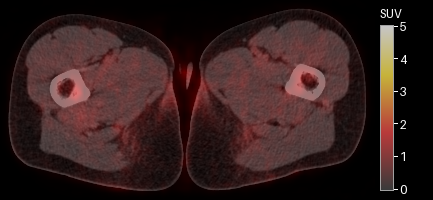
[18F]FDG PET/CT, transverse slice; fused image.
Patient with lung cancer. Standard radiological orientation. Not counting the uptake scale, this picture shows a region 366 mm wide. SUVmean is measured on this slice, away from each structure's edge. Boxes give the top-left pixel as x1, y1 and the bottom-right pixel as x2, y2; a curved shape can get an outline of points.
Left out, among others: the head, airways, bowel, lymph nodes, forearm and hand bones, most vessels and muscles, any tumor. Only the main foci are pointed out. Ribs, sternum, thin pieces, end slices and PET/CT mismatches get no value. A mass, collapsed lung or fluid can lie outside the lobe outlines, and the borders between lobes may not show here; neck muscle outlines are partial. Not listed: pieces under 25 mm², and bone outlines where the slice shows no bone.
Level of the upper thighs, below the pelvic bones.
[{"structure": "left gluteus maximus", "location": "x1=241 y1=111 x2=332 y2=167", "uptake": "SUVmean 0.4"}, {"structure": "right gluteus maximus", "location": "x1=42 y1=119 x2=121 y2=167", "uptake": "SUVmean 0.3"}, {"structure": "left femur", "location": "x1=286 y1=64 x2=324 y2=99", "uptake": "SUVmean 0.9"}, {"structure": "right femur", "location": "x1=50 y1=69 x2=89 y2=106", "uptake": "SUVmean 0.9"}]